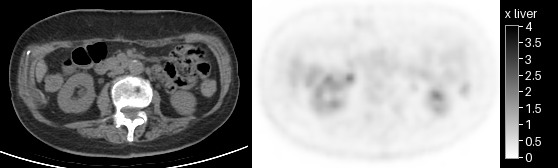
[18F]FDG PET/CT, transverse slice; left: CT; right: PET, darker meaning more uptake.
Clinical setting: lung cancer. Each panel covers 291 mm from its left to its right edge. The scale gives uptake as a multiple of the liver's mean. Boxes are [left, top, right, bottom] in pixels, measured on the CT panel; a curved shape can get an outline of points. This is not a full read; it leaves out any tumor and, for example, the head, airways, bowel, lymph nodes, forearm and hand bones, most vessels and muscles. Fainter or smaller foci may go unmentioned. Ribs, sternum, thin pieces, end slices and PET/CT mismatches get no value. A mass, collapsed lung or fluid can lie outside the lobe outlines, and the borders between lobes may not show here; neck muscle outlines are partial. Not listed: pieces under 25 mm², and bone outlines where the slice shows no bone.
Abdomen.
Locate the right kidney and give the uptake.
At [58, 73, 94, 111]; mean uptake 1.2 times the liver's.
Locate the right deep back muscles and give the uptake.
At [83, 124, 125, 142]; mean uptake 0.3 times the liver's.
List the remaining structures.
Left psoas: [153, 92, 158, 110]
Liver: [35, 60, 47, 81]
Left kidney: [171, 91, 195, 114]; mean uptake 1.2 times the liver's
Aorta: [128, 60, 143, 73]
Right psoas: [97, 86, 110, 114]; mean uptake 0.3 times the liver's
Vertebrae (parts of two levels): [112, 78, 139, 127] and [137, 86, 151, 106] and [139, 112, 145, 120] and [120, 117, 142, 140]
Inferior vena cava: [110, 70, 118, 74]
Left deep back muscles: [136, 121, 177, 141]; mean uptake 0.2 times the liver's